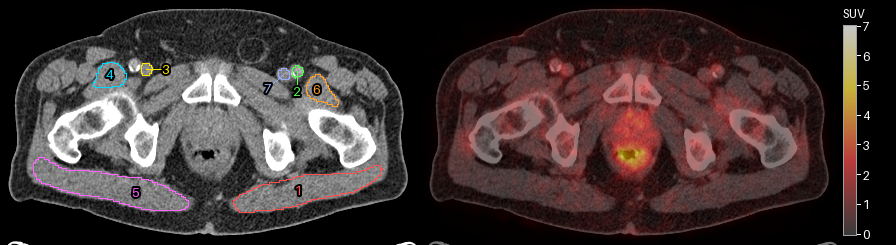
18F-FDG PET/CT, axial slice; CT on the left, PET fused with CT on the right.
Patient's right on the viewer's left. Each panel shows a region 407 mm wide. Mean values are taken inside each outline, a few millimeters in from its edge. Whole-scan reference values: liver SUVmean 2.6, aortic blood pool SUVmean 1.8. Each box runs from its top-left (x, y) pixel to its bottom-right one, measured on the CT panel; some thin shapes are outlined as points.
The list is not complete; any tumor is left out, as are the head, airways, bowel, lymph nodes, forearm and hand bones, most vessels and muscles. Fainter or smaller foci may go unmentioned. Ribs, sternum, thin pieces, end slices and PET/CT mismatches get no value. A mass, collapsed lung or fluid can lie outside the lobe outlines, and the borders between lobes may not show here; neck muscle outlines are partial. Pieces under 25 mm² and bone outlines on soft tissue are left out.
Pelvis.
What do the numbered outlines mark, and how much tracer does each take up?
1: left gluteus maximus, SUVmean 0.5
2: left femoral artery
3: right femoral vein
4: right iliopsoas, SUVmean 0.7
5: right gluteus maximus, SUVmean 0.5
6: left iliopsoas, SUVmean 0.6
7: left femoral vein
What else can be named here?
Right femoral artery: (129, 59) to (138, 70)
Left ischium: (262, 130) to (292, 170); SUVmean 1.3
Left hip bone: (215, 73) to (240, 106); SUVmean 1.5
Right ischium: (125, 120) to (157, 166); SUVmean 1.2
Right pubic bone: (182, 73) to (211, 102); SUVmean 1.4
Left femur: (309, 109) to (375, 167); SUVmean 0.6
Right femur: (47, 92) to (135, 162); SUVmean 0.7
There is also increased uptake at (197, 149) to (222, 163) (peak SUV 5.4 in this picture), outside the named organs.